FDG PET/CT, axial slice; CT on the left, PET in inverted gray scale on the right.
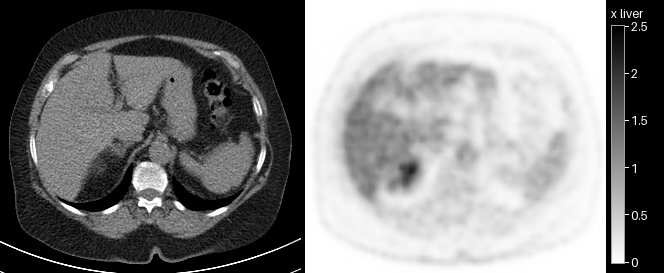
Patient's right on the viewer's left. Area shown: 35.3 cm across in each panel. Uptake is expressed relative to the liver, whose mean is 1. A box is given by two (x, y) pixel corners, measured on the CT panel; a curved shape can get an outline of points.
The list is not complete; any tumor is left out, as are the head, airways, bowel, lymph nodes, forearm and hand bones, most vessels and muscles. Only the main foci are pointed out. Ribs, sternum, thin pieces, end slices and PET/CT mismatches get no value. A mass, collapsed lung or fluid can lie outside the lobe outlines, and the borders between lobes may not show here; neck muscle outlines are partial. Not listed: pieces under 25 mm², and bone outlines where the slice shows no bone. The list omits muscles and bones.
Level of the lung bases and upper abdomen.
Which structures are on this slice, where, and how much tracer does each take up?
Anatomy and uptake:
- Right adrenal gland: (111, 142)-(131, 156)
- Liver: (37, 52)-(182, 200); mean uptake on this slice 1.0 times the whole liver's mean
- Left lower lobe: outline (174, 179) (190, 195) (205, 201) (234, 196) (225, 205) (210, 209) (191, 209) (176, 194)
- Right lower lobe: outline (130, 166) (132, 171) (127, 190) (114, 204) (100, 210) (74, 206) (98, 201) (110, 195) (123, 182)
- Spleen: (180, 133)-(252, 192); mean uptake 0.5 times the liver's
- Stomach: (161, 66)-(196, 141); mean uptake 0.5 times the liver's
- Aorta: (149, 142)-(171, 164); mean uptake 0.9 times the liver's
- Inferior vena cava: (116, 127)-(141, 141); mean uptake 0.9 times the liver's
- Portal and splenic vein: (115, 100)-(122, 110)
Focal uptake in the lower chest or upper abdomen, right of the midline, at (103, 167)-(109, 173): peak uptake 2.2 times the liver's mean.